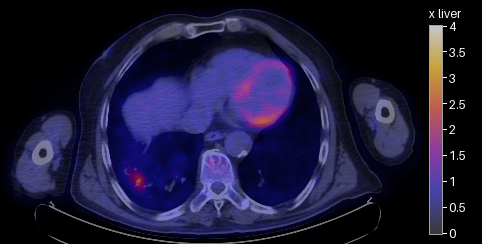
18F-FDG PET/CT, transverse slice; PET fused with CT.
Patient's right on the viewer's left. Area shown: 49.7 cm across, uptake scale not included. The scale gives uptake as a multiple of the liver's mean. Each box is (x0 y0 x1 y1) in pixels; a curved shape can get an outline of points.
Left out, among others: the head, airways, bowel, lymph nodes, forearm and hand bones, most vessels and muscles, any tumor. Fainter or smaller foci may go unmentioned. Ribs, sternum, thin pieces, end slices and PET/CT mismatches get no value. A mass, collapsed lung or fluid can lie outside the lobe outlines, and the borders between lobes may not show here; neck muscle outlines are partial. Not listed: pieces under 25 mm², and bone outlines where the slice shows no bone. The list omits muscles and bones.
Lower chest and upper abdomen.
The liver is at (126 80 183 133), mean uptake on this slice 0.9 times the whole liver's mean. The left lower lobe is at (238 124 318 205), mean uptake 0.4 times the liver's. Right lower lobe, (109 115 202 209), mean uptake 0.5 times the liver's. The right middle lobe is at outline 205,34 215,34 215,37 187,62 181,72 157,75 146,86 124,97 118,116 109,116 116,87 139,57 158,44 190,41, mean uptake 0.2 times the liver's. The left upper lobe is at outline 272,44 295,62 309,80 318,108 318,136 293,125 278,124 296,99 297,85 293,67 281,59, mean uptake 0.2 times the liver's. Myocardium, outline 266,59 276,59 287,67 292,90 289,102 279,117 270,123 256,125 246,119 269,115 284,99 287,84 283,70 277,64 266,64 249,85 234,97 231,105 228,103 227,94 253,65, peak uptake 2.5 times the liver's mean. The left atrium is at (226 107 242 121). Right atrium: (189 76 219 112). Left ventricle, (232 64 286 118), mean uptake 1.0 times the liver's. The right ventricle is at (202 48 266 95), mean uptake 0.8 times the liver's. Aorta, (224 132 252 156), mean uptake 0.6 times the liver's. The inferior vena cava is at (180 108 210 132), mean uptake 0.7 times the liver's.
There is a focus of increased uptake in the right lung field, in or next to the right lower lobe (peak uptake 2.3 times the liver's mean), at (136 175 145 184).